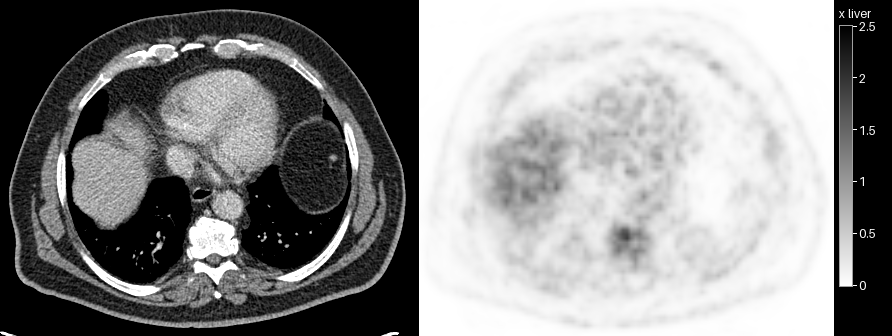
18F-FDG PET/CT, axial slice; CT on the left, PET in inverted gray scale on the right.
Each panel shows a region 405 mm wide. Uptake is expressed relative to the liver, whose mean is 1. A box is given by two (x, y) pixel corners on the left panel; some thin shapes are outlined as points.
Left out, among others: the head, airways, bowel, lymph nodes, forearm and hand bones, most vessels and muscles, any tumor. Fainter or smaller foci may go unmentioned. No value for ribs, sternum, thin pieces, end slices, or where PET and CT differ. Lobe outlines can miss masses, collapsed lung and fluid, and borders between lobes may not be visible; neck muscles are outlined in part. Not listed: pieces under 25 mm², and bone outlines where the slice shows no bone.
Lower chest and upper abdomen.
[{"structure": "liver", "location": "(73, 120)-(146, 224)", "uptake": "here 1.0 times the whole liver's mean"}, {"structure": "lower lobe of the left lung", "location": "(242, 166)-(349, 268) and (347, 163)-(349, 179)", "uptake": "about 0.2 x liver"}, {"structure": "lower lobe of the right lung", "location": "(67, 158)-(191, 282)", "uptake": "about 0.3 x liver"}, {"structure": "middle lobe of the right lung", "location": "(70, 91)-(107, 148)", "uptake": "about 0.2 x liver"}, {"structure": "upper lobe of the left lung", "location": "(324, 106)-(337, 122)"}, {"structure": "heart muscle", "location": "(208, 84)-(280, 171)", "uptake": "about 0.4 x liver"}, {"structure": "right atrium", "location": "(156, 114)-(201, 170)", "uptake": "about 0.7 x liver"}, {"structure": "left ventricle", "location": "(221, 112)-(260, 162)", "uptake": "about 0.5 x liver"}, {"structure": "right ventricle", "location": "(168, 69)-(257, 133)", "uptake": "about 0.5 x liver"}, {"structure": "aorta", "location": "(212, 191)-(243, 219)", "uptake": "about 0.6 x liver"}, {"structure": "IVC", "location": "(167, 158)-(194, 177)"}, {"structure": "left paraspinal muscles", "location": "(222, 272)-(264, 294)", "uptake": "about 0.2 x liver"}, {"structure": "right paraspinal muscles", "location": "(167, 275)-(211, 301)", "uptake": "about 0.3 x liver"}, {"structure": "vertebrae (parts of two levels)", "location": "(193, 220)-(232, 257) and outline (226, 263) (231, 263) (236, 267) (226, 269) (216, 282) (205, 271) (195, 271) (197, 265) (206, 268) (217, 268) and (215, 292)-(220, 297)", "uptake": "about 1.1 x liver"}, {"structure": "right ribs", "location": "(79, 75)-(108, 107) and (58, 154)-(64, 205) and (188, 250)-(193, 259) and outline (85, 257) (119, 282) (135, 286) (158, 286) (158, 290) (146, 294) (121, 290) (99, 276)"}, {"structure": "left ribs", "location": "(290, 60)-(321, 88) and (345, 125)-(357, 171) and outline (347, 217) (348, 222) (338, 244) (315, 270) (294, 281) (279, 279) (278, 277) (291, 274) (320, 257) (332, 244) and (232, 246)-(237, 254)"}]